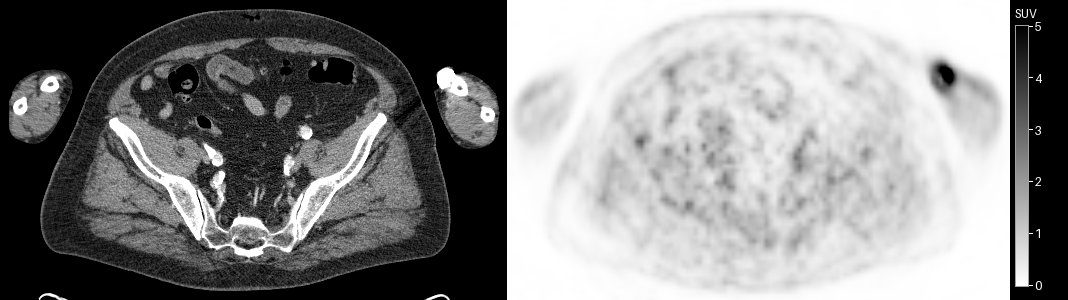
18F-FDG PET/CT, axial view; CT on the left, PET in inverted gray scale on the right.
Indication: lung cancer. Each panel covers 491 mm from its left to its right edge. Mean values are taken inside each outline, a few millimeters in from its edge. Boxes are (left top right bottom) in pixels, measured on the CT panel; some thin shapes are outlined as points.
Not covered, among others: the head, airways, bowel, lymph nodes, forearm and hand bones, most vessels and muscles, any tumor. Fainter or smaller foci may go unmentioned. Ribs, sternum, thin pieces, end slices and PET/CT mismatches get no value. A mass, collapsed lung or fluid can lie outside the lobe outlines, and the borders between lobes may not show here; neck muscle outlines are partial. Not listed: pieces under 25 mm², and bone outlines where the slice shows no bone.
The slice passes through the pelvis.
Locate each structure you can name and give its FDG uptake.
Left iliac artery: (300 126 311 138). Right iliac artery: (203 143 222 165). Left iliac vein at (291 155 301 171). Right iliac vein: (199 150 210 162). The left deep back muscles are at (266 252 278 260). Right deep back muscles: (219 249 231 257). Left gluteus maximus (295 215 413 265): SUVmean 0.7. Right gluteus maximus, (86 215 205 266), SUVmean 0.6. Left gluteus medius, (329 138 416 217), SUVmean 1.1. Right gluteus medius (86 146 178 220): SUVmean 1.1. Left gluteus minimus outline 383,126 390,129 391,137 375,168 361,182 346,186 362,168 371,151 372,139: SUVmean 0.8. The right gluteus minimus is at outline 109,133 121,141 131,160 161,187 161,191 142,182 123,166 109,143, SUVmean 0.9. Left iliopsoas, (300 113 373 177), SUVmean 1.0. Right iliopsoas, (129 119 198 175), SUVmean 1.2. Left ilium outline 379,113 385,116 385,122 371,139 361,168 333,193 324,211 299,239 295,218 306,190 315,179 331,175 345,165 357,141 371,128: SUVmean 1.3. Right ilium outline 112,118 117,118 137,136 149,158 191,184 198,196 202,215 198,237 172,202 166,187 135,163 122,138 109,125: SUVmean 1.4. Sacrum, (199 193 301 257), SUVmean 1.2.
There is also increased uptake at (433 67 445 82) (peak above SUV 5, the top of the scale), outside the named organs.